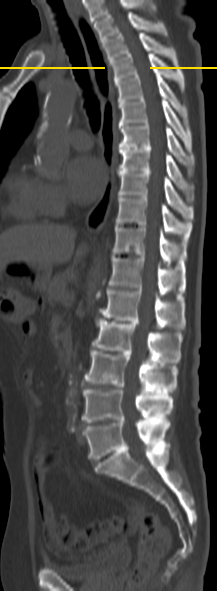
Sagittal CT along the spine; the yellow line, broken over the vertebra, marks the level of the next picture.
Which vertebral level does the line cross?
The line crosses the T4 vertebral body.
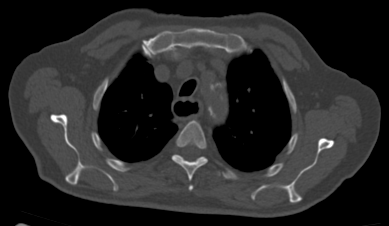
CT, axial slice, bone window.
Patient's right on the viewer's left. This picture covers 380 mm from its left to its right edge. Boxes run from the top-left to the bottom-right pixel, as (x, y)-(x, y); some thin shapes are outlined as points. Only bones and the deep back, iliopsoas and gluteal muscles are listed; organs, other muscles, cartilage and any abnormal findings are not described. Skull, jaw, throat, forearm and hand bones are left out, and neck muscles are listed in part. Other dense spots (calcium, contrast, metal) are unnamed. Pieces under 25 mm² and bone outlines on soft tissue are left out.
Labeled structures:
T4 vertebra: (177, 121)-(205, 148) and outline (174, 155) (179, 155) (186, 161) (196, 161) (203, 157) (206, 158) (206, 162) (198, 166) (189, 179) (183, 167) (172, 159)
Left 1st rib: (240, 40)-(251, 51)
Left 2nd rib: (283, 80)-(296, 111)
Left 3rd rib: (287, 134)-(296, 154)
Left 4th rib: (266, 163)-(282, 176)
Left 5th rib: (224, 170)-(236, 178)
Right 1st rib: (143, 38)-(157, 57)
Right 2nd rib: (94, 80)-(106, 109)
Right 3rd rib: (92, 132)-(102, 149)
Right 4th rib: (107, 158)-(128, 171)
Sternum: (171, 28)-(227, 48)
Left scapula: outline (321, 138) (332, 140) (333, 144) (323, 149) (316, 162) (296, 180) (294, 187) (300, 200) (291, 201) (284, 189) (275, 186) (266, 187) (252, 197) (253, 192) (263, 184) (290, 183) (314, 161)
Right scapula: outline (53, 114) (63, 114) (66, 116) (67, 137) (69, 142) (76, 149) (81, 162) (85, 165) (95, 166) (108, 173) (116, 184) (115, 189) (111, 180) (97, 168) (83, 169) (80, 172) (76, 183) (70, 183) (67, 181) (66, 176) (75, 168) (77, 164) (77, 154) (65, 141) (63, 127) (60, 124) (52, 121) (51, 115)
Left deep back muscles: (195, 167)-(223, 190)
Right deep back muscles: (154, 164)-(185, 186)